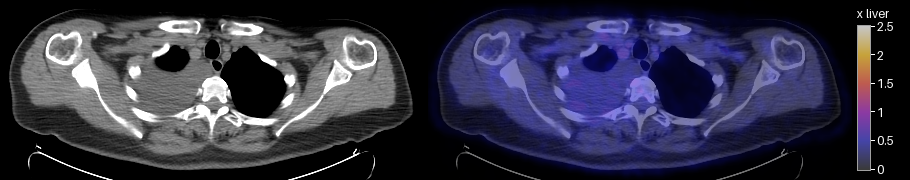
PET/CT with FDG, transverse slice; CT on the left, PET fused with CT on the right.
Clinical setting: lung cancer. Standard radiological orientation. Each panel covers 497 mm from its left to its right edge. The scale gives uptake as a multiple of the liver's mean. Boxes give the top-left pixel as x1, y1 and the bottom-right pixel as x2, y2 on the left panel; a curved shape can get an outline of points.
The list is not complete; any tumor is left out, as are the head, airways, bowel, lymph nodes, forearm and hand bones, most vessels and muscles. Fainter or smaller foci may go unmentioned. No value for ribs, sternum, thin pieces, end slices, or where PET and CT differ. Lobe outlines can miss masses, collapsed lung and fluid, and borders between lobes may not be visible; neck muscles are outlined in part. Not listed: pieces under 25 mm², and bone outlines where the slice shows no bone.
The slice passes through the thoracic inlet.
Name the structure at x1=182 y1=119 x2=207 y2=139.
Right deep back muscles, mean uptake 0.3 times the liver's.
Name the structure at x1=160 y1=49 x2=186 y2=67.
Right upper lobe.
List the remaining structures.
Right ribs: x1=153 y1=44 x2=168 y2=57 and x1=129 y1=67 x2=139 y2=78 and x1=127 y1=87 x2=136 y2=99 and x1=133 y1=109 x2=159 y2=121 and x1=170 y1=109 x2=192 y2=118
Left humerus: x1=340 y1=36 x2=376 y2=70; mean uptake 0.2 times the liver's
Left clavicle: x1=230 y1=24 x2=261 y2=34
Left upper lobe: x1=222 y1=47 x2=285 y2=117; mean uptake 0.2 times the liver's
Right humerus: x1=46 y1=31 x2=81 y2=65; mean uptake 0.3 times the liver's
Vertebrae (parts of three levels): x1=203 y1=77 x2=226 y2=87 and x1=202 y1=88 x2=226 y2=102 and x1=186 y1=106 x2=206 y2=120 and x1=220 y1=108 x2=226 y2=111 and x1=204 y1=110 x2=226 y2=130 and x1=226 y1=115 x2=240 y2=125
Left scapula: outline 335,61 350,71 350,77 329,89 310,111 289,122 277,134 285,123 318,100; mean uptake 0.3 times the liver's
Left deep back muscles: x1=215 y1=119 x2=238 y2=138; mean uptake 0.3 times the liver's
Left ribs: x1=260 y1=55 x2=275 y2=66 and x1=284 y1=75 x2=293 y2=86 and x1=282 y1=94 x2=292 y2=107 and x1=235 y1=112 x2=275 y2=125
Right scapula: outline 85,59 96,79 103,101 116,115 130,121 141,133 140,136 114,118 97,93 92,88 81,86 73,75 75,66; mean uptake 0.3 times the liver's
Right clavicle: x1=160 y1=21 x2=198 y2=32